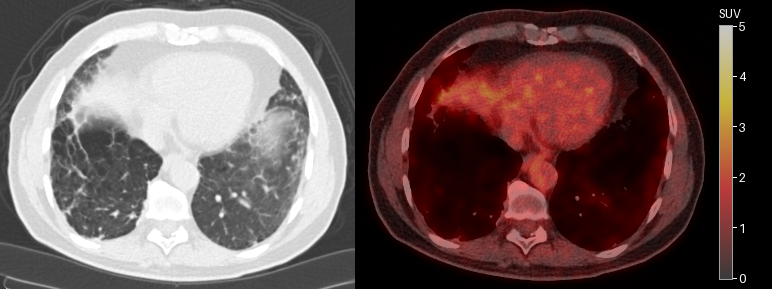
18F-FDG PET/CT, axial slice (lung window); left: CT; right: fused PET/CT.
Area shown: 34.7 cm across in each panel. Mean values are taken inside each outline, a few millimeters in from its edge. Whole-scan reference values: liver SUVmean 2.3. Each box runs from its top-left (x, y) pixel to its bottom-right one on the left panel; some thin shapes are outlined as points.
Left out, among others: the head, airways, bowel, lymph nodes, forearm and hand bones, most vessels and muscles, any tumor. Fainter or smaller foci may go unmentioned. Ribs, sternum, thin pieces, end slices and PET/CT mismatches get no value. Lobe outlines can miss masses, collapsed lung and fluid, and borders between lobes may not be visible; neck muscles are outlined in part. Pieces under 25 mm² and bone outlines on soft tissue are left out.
Level of the lung bases and upper abdomen.
Structures:
Liver: (84, 84) to (126, 110)
Left lower lobe: (192, 108) to (309, 249); SUVmean 0.6, well below the liver
Right lower lobe: (50, 111) to (162, 240); SUVmean 0.4, well below the liver
Right middle lobe: outline (113, 45) (111, 55) (103, 60) (105, 67) (98, 70) (92, 84) (80, 88) (69, 116) (55, 124) (59, 99) (75, 71) (90, 56)
Left upper lobe: (266, 70) to (306, 110); SUVmean 0.5, well below the liver
Myocardium: outline (230, 57) (243, 60) (251, 70) (254, 79) (251, 101) (242, 124) (228, 139) (222, 143) (204, 144) (195, 137) (217, 133) (232, 118) (243, 92) (244, 71) (237, 66) (226, 71) (211, 95) (189, 114) (186, 120) (188, 133) (179, 127) (178, 110); SUVmean 1.5, below the liver
Right atrium: (135, 94) to (169, 139); SUVmean 1.8, below the liver
Left ventricle: (187, 67) to (245, 136); SUVmean 1.8, below the liver
Right ventricle: (146, 53) to (229, 112); SUVmean 1.6, below the liver
Aorta: (170, 159) to (198, 190); SUVmean 1.8, below the liver
Inferior vena cava: (141, 127) to (163, 149)
Left deep back muscles: (172, 245) to (223, 264); SUVmean 0.9
Right deep back muscles: (113, 242) to (162, 263); SUVmean 0.8
Sternum: (178, 28) to (199, 44)
Vertebrae (parts of two levels): (158, 184) to (185, 198) and (147, 210) to (188, 220) and (176, 228) to (185, 233) and (147, 234) to (186, 252)
Right ribs: (84, 40) to (101, 58) and (50, 79) to (65, 109) and (42, 130) to (49, 152) and (44, 176) to (52, 206) and (72, 236) to (99, 247)
Left ribs: (269, 48) to (282, 64) and (309, 100) to (317, 135) and (306, 151) to (312, 178) and (287, 199) to (300, 223) and (238, 245) to (266, 256)